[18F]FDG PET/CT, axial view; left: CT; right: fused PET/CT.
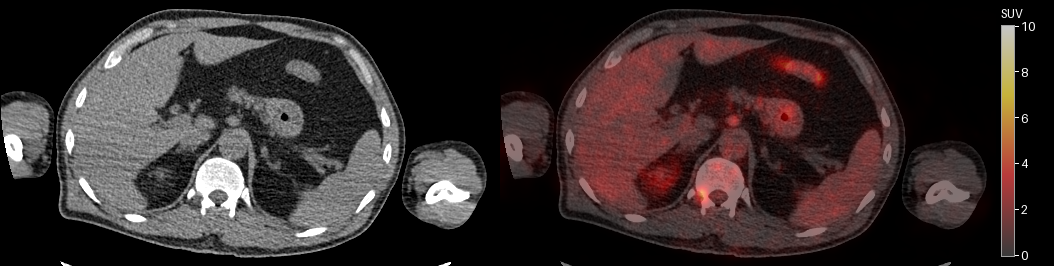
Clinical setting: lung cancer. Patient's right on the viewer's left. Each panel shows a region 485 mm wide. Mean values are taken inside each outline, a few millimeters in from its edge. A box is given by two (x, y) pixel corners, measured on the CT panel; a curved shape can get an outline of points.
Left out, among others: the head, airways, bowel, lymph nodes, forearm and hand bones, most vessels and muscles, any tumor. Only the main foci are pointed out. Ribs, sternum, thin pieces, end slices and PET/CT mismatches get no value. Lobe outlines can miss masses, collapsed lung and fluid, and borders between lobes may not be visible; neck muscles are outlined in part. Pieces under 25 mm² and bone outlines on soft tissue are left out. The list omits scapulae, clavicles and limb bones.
Abdomen.
Left adrenal gland: (264, 156)-(279, 169). The right adrenal gland is at (175, 146)-(196, 152). The right kidney is at (152, 166)-(171, 181). Liver, (75, 31)-(260, 212), SUVmean about 1.7. Pancreas at (228, 90)-(259, 109). Spleen (291, 130)-(380, 226): SUVmean about 1.6. Stomach (266, 99)-(302, 136): SUVmean about 2.4. Aorta (218, 128)-(250, 158): SUVmean about 1.5. Inferior vena cava, (180, 130)-(210, 145), SUVmean about 0.9. Portal and splenic vein: (303, 150)-(342, 169) and (169, 113)-(191, 125). Left deep back muscles (221, 213)-(285, 246): SUVmean about 0.5. Right deep back muscles, (155, 208)-(213, 235), SUVmean about 0.5. Vertebra, (196, 158)-(243, 217), SUVmean about 1.9 away from the focus. Right ribs: (106, 51)-(120, 67) and (77, 88)-(85, 105) and (66, 130)-(73, 152) and (80, 177)-(97, 201) and (188, 189)-(195, 197) and (126, 214)-(143, 221). The left ribs are at (381, 108)-(388, 125) and (385, 145)-(390, 161) and (241, 189)-(249, 203) and (357, 190)-(374, 212) and (298, 228)-(327, 236).
Focal uptake at the edge of the spine, at (198, 189)-(205, 199): peak SUV 5.2 in this picture.